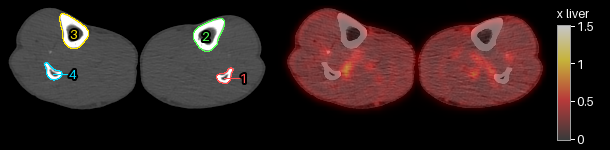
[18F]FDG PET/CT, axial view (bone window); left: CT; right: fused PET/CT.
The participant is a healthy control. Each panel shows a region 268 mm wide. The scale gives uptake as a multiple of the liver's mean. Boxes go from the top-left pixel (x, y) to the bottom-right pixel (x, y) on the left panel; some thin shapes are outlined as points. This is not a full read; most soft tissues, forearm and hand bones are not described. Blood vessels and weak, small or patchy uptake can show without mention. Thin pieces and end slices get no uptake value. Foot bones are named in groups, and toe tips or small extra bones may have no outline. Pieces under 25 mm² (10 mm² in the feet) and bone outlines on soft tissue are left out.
The slice passes through the lower legs.
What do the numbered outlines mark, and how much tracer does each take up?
1: left fibula
2: left tibia, about 0.1 x liver
3: right tibia, about 0.1 x liver
4: right fibula